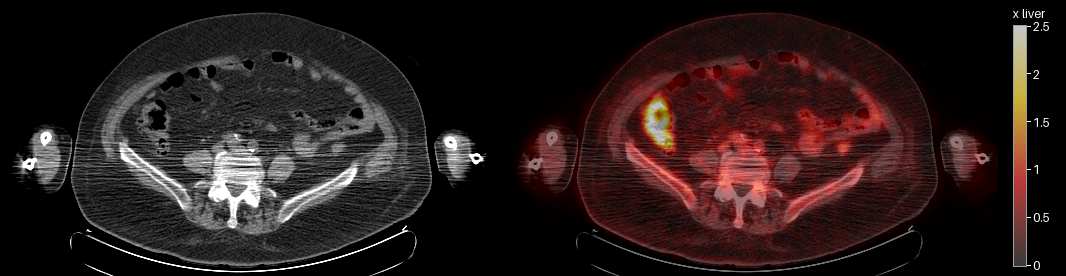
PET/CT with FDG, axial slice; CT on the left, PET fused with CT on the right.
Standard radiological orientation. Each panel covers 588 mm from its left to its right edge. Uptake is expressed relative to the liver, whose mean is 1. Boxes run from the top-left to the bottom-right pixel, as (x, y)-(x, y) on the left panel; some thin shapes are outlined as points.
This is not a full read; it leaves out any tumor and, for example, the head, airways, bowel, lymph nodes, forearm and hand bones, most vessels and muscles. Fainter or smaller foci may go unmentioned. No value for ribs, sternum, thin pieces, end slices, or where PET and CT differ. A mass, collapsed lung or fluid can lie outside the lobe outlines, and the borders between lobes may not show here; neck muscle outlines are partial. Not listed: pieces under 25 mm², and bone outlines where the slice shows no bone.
Lower abdomen, at the iliac crests.
[{"structure": "left common iliac artery", "location": "(247, 140)-(257, 151)"}, {"structure": "right common iliac artery", "location": "(223, 132)-(241, 142)"}, {"structure": "left common iliac vein", "location": "(230, 144)-(243, 149)"}, {"structure": "right common iliac vein", "location": "(212, 143)-(222, 153)"}, {"structure": "left deep back muscles", "location": "(239, 209)-(275, 234)", "uptake": "mean uptake 0.4 times the liver's"}, {"structure": "right deep back muscles", "location": "(190, 196)-(226, 229)", "uptake": "mean uptake 0.4 times the liver's"}, {"structure": "left gluteus medius", "location": "(313, 194)-(334, 204)"}, {"structure": "right gluteus medius", "location": "outline (132, 169) (160, 184) (172, 197) (168, 198) (141, 185) (131, 175)"}, {"structure": "left psoas", "location": "(268, 156)-(292, 181)", "uptake": "mean uptake 0.3 times the liver's"}, {"structure": "right psoas", "location": "(184, 151)-(211, 172)", "uptake": "mean uptake 0.5 times the liver's"}, {"structure": "left ilium", "location": "outline (354, 164) (356, 172) (350, 182) (309, 200) (289, 218) (280, 221) (279, 212) (286, 201) (331, 181)", "uptake": "mean uptake 0.7 times the liver's"}, {"structure": "right ilium", "location": "outline (120, 143) (124, 143) (143, 161) (185, 189) (189, 198) (187, 207) (182, 208) (163, 185) (124, 160) (121, 157)", "uptake": "mean uptake 0.8 times the liver's"}, {"structure": "vertebrae (parts of two levels)", "location": "outline (218, 170) (252, 172) (248, 176) (256, 185) (273, 191) (275, 195) (261, 194) (256, 205) (249, 197) (242, 198) (235, 210) (236, 224) (231, 227) (228, 225) (231, 216) (228, 198) (221, 191) (209, 195) (208, 187) (195, 186) (200, 181) (212, 181) and (214, 192)-(223, 200) and (245, 198)-(252, 204)", "uptake": "mean uptake 0.9 times the liver's"}]
There is also increased uptake at (140, 101)-(162, 143) (peak above 2.5 times the liver's mean, the top of the scale), outside the named organs.